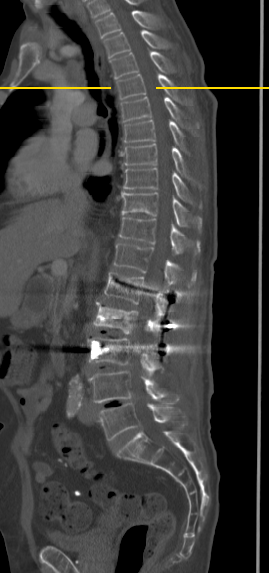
The yellow line on this side view shows where the following axial slice lies.
The line runs through the body of T5.
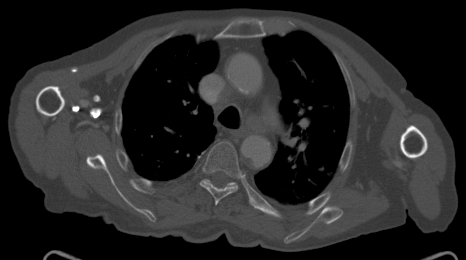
Transverse CT slice, bone window.
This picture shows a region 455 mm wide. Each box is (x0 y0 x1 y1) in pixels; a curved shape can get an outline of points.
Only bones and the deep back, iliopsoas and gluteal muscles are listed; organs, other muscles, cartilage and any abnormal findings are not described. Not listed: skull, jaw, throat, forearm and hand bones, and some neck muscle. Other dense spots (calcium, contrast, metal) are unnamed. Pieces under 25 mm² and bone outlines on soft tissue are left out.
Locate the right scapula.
Outline 96,154 103,157 113,181 122,194 135,207 149,210 155,218 153,221 125,201 103,170 93,169 88,165 88,156.
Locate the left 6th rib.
Outline 241,176 245,177 249,185 276,213 267,212 251,203.
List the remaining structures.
Right 5th rib: (132 179 153 193)
Sternum: (218 20 265 38)
Left 4th rib: (339 143 350 171)
Right deep back muscles: (179 188 210 212)
Left scapula: outline 328,203 341,210 342,213 337,219 328,224 315,224 300,237 292,241 285,240 290,234 307,228
Right 3rd rib: (116 111 122 133)
Left humerus: (400 125 427 158)
Right 4th rib: (117 150 127 170)
Left 5th rib: (307 194 328 213)
Left 3rd rib: (337 57 353 104)
T5 vertebra: (204 142 241 176) and outline 200,181 210,182 217,188 236,185 238,189 222,196 216,204 213,194 206,187 200,186
Right 2nd rib: (135 34 170 68)
Left deep back muscles: (222 196 253 220)
Right humerus: (35 85 64 116)